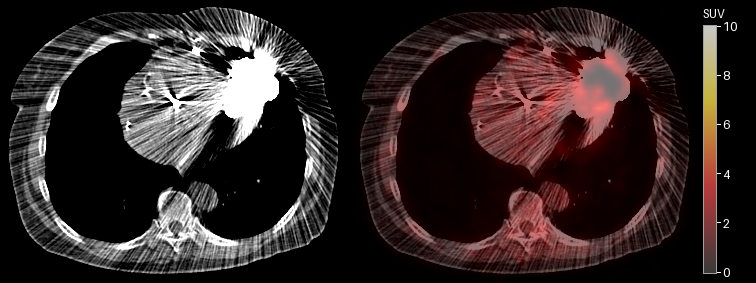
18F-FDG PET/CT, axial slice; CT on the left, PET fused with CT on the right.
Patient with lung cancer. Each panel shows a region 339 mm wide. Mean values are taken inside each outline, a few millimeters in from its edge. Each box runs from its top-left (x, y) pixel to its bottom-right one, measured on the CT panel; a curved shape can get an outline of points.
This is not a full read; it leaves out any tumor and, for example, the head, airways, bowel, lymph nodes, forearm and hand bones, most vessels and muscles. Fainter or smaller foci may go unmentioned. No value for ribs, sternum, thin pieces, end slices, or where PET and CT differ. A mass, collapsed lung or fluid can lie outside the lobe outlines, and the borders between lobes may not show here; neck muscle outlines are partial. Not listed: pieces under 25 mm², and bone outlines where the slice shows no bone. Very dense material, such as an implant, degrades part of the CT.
The slice passes through the chest.
Left lower lobe, (195, 92) to (305, 238), SUVmean 0.5. Right lower lobe, (46, 113) to (180, 241), SUVmean 0.3. The right middle lobe is at (50, 42) to (151, 123), SUVmean 0.3. The left upper lobe is at (216, 47) to (246, 63) and (280, 82) to (288, 94). Myocardium, outline (216, 76) (231, 78) (231, 83) (210, 95) (183, 126) (183, 105) (201, 85) and outline (261, 99) (266, 99) (266, 103) (256, 126) (240, 143) (229, 146) (227, 142) (240, 131), SUVmean 2.4. Left atrium, (173, 135) to (200, 163), SUVmean 1.7. The right atrium is at (123, 81) to (179, 157), SUVmean 1.7. The left ventricle is at (184, 75) to (265, 143), SUVmean 1.7. Right ventricle, (150, 56) to (217, 112), SUVmean 1.8. Aorta (192, 184) to (217, 209): SUVmean 1.8. The left deep back muscles are at (181, 242) to (222, 258), SUVmean 1.6. Right deep back muscles (136, 244) to (169, 258): SUVmean 1.4. Vertebrae (parts of two levels) at (153, 192) to (203, 245) and (164, 236) to (188, 251). The right ribs are at (47, 89) to (58, 111) and (39, 136) to (45, 155) and (39, 179) to (49, 200) and (56, 219) to (83, 243) and (118, 236) to (142, 248). The left ribs are at (303, 113) to (309, 135) and (304, 158) to (311, 178) and (273, 204) to (297, 232) and outline (193, 219) (196, 219) (210, 233) (234, 243) (218, 245) (205, 239) (192, 225).